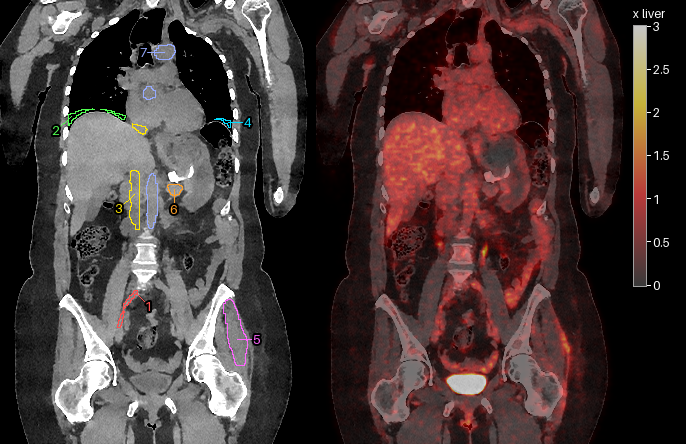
[18F]FDG PET/CT, coronal reformat; CT on the left, PET fused with CT on the right.
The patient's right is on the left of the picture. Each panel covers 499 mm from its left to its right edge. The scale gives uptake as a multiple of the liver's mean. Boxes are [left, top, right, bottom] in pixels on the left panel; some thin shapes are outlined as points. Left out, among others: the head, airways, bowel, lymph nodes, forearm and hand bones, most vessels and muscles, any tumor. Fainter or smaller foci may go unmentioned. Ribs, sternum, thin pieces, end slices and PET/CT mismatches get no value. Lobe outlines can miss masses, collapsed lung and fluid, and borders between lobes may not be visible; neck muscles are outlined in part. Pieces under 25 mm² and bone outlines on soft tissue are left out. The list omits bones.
The plane lies in the middle of the trunk.
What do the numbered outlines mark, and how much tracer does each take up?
1: right iliac artery
2: right lower lobe
3: inferior vena cava, mean uptake 0.7 times the liver's
4: left lower lobe
5: left gluteus medius, mean uptake 0.3 times the liver's
6: pancreas, mean uptake 0.5 times the liver's
7: aorta, mean uptake 0.8 times the liver's
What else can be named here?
Urinary bladder: [129, 371, 171, 392]; peak over 3 x liver, where the scale ends
Gallbladder: [85, 184, 108, 219]; mean uptake 0.7 times the liver's
Liver: [67, 110, 153, 234]; here 1.0 times the whole liver's mean
Right middle lobe: [68, 79, 125, 114]; mean uptake 0.2 times the liver's
Left upper lobe: [169, 19, 232, 119]; mean uptake 0.1 times the liver's
Right upper lobe: [73, 9, 138, 82]; mean uptake 0.2 times the liver's
Stomach: [158, 133, 211, 209]; mean uptake 0.3 times the liver's
Myocardium: outline 175,88 185,88 191,91 198,100 202,109 203,120 197,129 170,129 162,120 159,110 176,125 193,125 198,119 194,101 188,94 171,92; mean uptake 0.7 times the liver's
Right atrium: [126, 91, 158, 125]; mean uptake 0.8 times the liver's
Left ventricle: [158, 93, 197, 125]; mean uptake 0.9 times the liver's
Left common iliac artery: [154, 278, 166, 290]
Left iliac artery: [170, 305, 175, 324]
Left iliac vein: [175, 325, 183, 339]
Right iliac vein: [115, 326, 122, 343] and [128, 279, 136, 292]
Pulmonary artery: [137, 63, 175, 80]; mean uptake 0.8 times the liver's
Right gluteus medius: [56, 310, 72, 380]; mean uptake 0.2 times the liver's
Left gluteus minimus: [214, 315, 232, 368]; mean uptake 0.4 times the liver's
Right gluteus minimus: [65, 321, 83, 377]; mean uptake 0.1 times the liver's
Left iliopsoas: outline 168,266 179,278 183,286 192,318 195,318 208,301 211,300 210,312 207,314 204,324 189,342 184,338 176,324 175,310 169,298; mean uptake 0.2 times the liver's
Right iliopsoas: outline 125,254 128,273 120,313 114,326 110,343 106,344 103,343 100,336 96,334 87,322 82,310 95,318 102,317 104,299 112,273; mean uptake 0.2 times the liver's